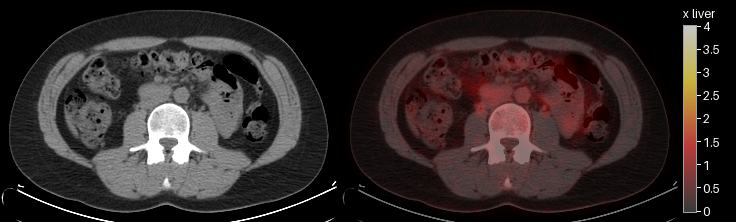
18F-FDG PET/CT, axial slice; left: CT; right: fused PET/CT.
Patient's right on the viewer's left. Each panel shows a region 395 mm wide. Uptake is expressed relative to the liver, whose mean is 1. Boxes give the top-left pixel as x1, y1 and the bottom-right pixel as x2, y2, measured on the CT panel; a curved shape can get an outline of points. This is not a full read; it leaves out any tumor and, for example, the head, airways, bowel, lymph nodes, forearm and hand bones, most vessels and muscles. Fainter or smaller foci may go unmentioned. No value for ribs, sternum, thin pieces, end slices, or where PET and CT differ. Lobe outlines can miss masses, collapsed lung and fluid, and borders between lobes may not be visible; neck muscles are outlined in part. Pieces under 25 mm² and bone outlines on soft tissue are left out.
The slice passes through the abdomen.
Liver at x1=67 y1=118 x2=76 y2=134. The aorta is at x1=173 y1=87 x2=189 y2=102. The inferior vena cava is at x1=143 y1=98 x2=159 y2=107. Left deep back muscles x1=173 y1=156 x2=234 y2=196: mean uptake 0.2 times the liver's. Right deep back muscles x1=100 y1=156 x2=162 y2=196: mean uptake 0.2 times the liver's. Left psoas, x1=192 y1=113 x2=215 y2=147, mean uptake 0.2 times the liver's. The right psoas is at x1=124 y1=111 x2=144 y2=145, mean uptake 0.3 times the liver's. Vertebrae (parts of two levels) x1=130 y1=104 x2=201 y2=163 and x1=155 y1=151 x2=163 y2=161 and x1=173 y1=152 x2=179 y2=162: mean uptake 0.7 times the liver's.